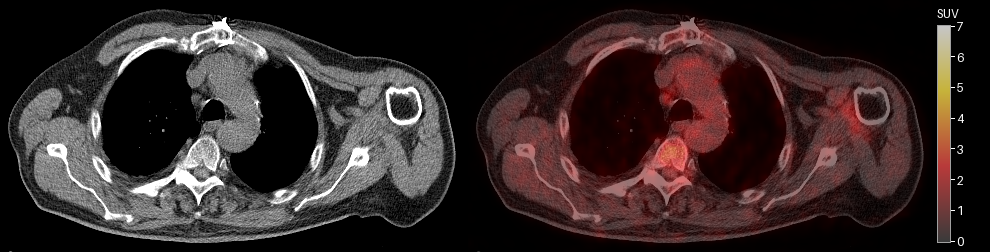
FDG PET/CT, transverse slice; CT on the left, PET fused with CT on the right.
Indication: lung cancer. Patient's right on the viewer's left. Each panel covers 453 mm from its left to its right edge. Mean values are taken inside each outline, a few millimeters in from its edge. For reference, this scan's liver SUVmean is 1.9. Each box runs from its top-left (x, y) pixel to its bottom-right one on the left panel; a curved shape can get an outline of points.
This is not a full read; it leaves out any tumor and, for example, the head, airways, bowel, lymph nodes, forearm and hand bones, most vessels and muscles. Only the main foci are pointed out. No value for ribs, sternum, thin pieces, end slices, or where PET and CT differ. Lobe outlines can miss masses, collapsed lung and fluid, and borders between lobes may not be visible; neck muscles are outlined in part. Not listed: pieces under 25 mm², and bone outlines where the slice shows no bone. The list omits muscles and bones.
Thoracic level.
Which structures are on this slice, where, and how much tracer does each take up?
Anatomy and uptake:
Left lower lobe: (231, 155) to (287, 191); SUVmean 0.5, well below the liver
Left upper lobe: (237, 70) to (316, 183); SUVmean 0.4, well below the liver
Right upper lobe: (103, 51) to (199, 177); SUVmean 0.5, well below the liver
Aorta: (212, 65) to (259, 152); SUVmean 1.5, below the liver